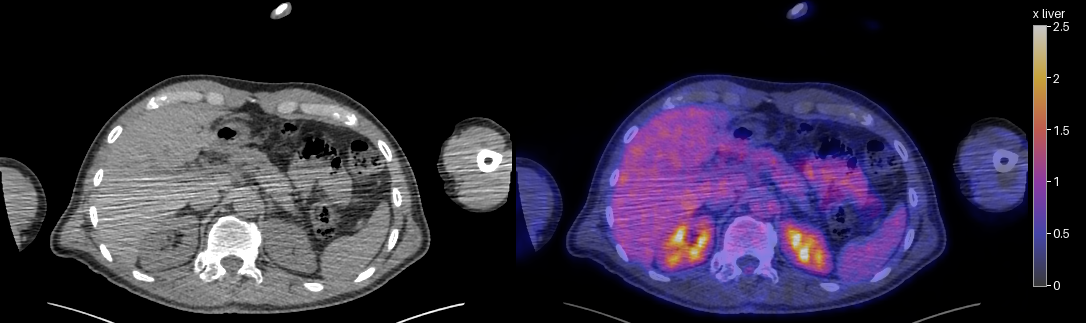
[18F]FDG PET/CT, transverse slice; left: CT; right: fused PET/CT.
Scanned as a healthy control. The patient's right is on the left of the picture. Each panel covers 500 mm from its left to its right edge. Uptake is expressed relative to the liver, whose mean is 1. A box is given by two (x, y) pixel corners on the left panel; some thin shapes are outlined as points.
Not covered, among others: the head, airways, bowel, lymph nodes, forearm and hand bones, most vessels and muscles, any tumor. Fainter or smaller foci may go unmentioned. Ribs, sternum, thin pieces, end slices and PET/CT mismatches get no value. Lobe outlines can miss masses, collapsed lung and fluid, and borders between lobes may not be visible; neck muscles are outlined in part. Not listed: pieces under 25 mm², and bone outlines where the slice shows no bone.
Abdomen.
Left adrenal gland: (269, 202)-(275, 212). The left kidney is at (267, 220)-(315, 271), mean uptake 1.8 times the liver's. Right kidney (141, 216)-(197, 268): mean uptake 1.6 times the liver's. Liver (98, 104)-(229, 265): mean uptake on this slice 1.0 times the whole liver's mean. The pancreas is at outline (242, 148) (255, 148) (266, 154) (287, 177) (292, 190) (289, 195) (300, 216) (282, 207) (257, 172) (230, 161), mean uptake 0.8 times the liver's. Spleen, (321, 203)-(389, 279), mean uptake 0.8 times the liver's. Stomach, (215, 120)-(252, 152), mean uptake 0.5 times the liver's. Aorta (233, 190)-(261, 216): mean uptake 0.8 times the liver's. Inferior vena cava (189, 188)-(218, 210): mean uptake 0.8 times the liver's. The portal and splenic vein is at (183, 168)-(203, 176). Left deep back muscles (240, 274)-(303, 302): mean uptake 0.3 times the liver's. Right deep back muscles (163, 275)-(228, 302): mean uptake 0.3 times the liver's. The left humerus is at (477, 150)-(501, 172), mean uptake 0.3 times the liver's. Vertebra (200, 215)-(262, 282): mean uptake 0.8 times the liver's. Right ribs: (147, 98)-(157, 108) and (107, 126)-(120, 142) and (94, 169)-(102, 185) and (91, 206)-(96, 225) and (101, 245)-(111, 260) and (195, 254)-(205, 271) and (134, 271)-(153, 280). Left ribs at (346, 115)-(356, 123) and (378, 141)-(390, 159) and (394, 189)-(400, 205) and (389, 229)-(397, 248) and (355, 268)-(373, 280) and (304, 283)-(322, 290).
On PET there is increased uptake at (276, 232)-(293, 260), in or next to the left kidney (peak above 2.5 times the liver's mean, the top of the scale). Increased uptake in or close to the right kidney lies at (156, 229)-(168, 243) and (174, 234)-(189, 256); brightest of these: peak above 2.5 times the liver's mean, the top of the scale.